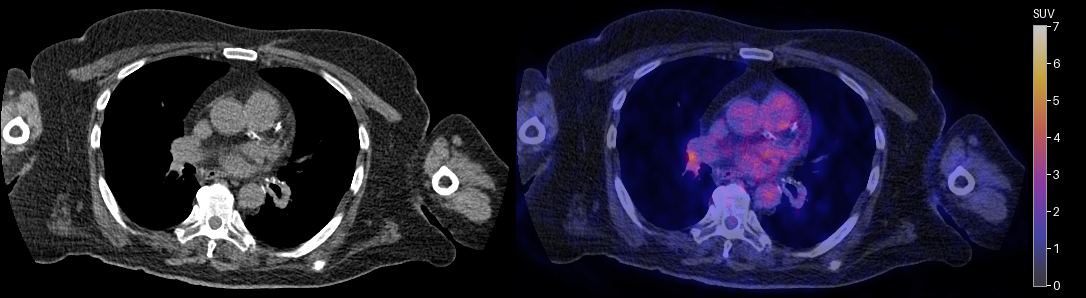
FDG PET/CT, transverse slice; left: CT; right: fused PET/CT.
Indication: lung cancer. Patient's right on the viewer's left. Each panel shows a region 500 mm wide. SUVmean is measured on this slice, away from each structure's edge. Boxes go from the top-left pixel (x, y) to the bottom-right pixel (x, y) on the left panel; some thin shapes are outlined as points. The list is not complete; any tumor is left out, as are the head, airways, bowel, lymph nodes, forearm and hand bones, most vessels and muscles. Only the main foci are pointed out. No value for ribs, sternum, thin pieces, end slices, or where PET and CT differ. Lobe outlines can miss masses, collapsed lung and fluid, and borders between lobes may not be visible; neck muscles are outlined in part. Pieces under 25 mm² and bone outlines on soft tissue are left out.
Thoracic level.
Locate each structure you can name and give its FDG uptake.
Anatomy and uptake:
- Left lower lobe: (246, 188) to (340, 247); SUVmean about 0.7
- Right lower lobe: (112, 168) to (196, 228); SUVmean about 0.7
- Right middle lobe: (146, 120) to (182, 167)
- Left upper lobe: (260, 69) to (359, 196); SUVmean about 0.6
- Right upper lobe: (101, 57) to (227, 188); SUVmean about 0.5
- Left atrium: (220, 148) to (256, 171)
- Aorta: (209, 98) to (243, 133) and (238, 183) to (265, 208); SUVmean about 2.4
- Junction of the right ventricular outflow tract and the main pulmonary artery: (246, 91) to (279, 130); SUVmean about 2.7
- Pulmonary artery: (175, 152) to (199, 164)
- Left deep back muscles: (217, 242) to (253, 265); SUVmean about 0.9
- Right deep back muscles: (169, 237) to (205, 257); SUVmean about 0.9
- Left humerus: (432, 166) to (458, 194); SUVmean about 0.9
- Right humerus: (3, 117) to (29, 143); SUVmean about 0.9
- Left scapula: (314, 261) to (323, 268)
- Sternum: (223, 48) to (256, 60)
- Vertebrae (parts of two levels): (178, 185) to (248, 250) and (208, 240) to (216, 256); SUVmean about 1.1
- Right ribs: (118, 61) to (143, 77) and (97, 91) to (110, 110) and (91, 126) to (99, 148) and outline (100, 178) (113, 195) (117, 211) (125, 227) (117, 221) (117, 218) (107, 207) (101, 193) and (175, 206) to (197, 234)
- Left ribs: (324, 74) to (351, 99) and (358, 128) to (368, 148) and (351, 168) to (362, 194) and (232, 212) to (255, 248) and outline (337, 217) (340, 219) (336, 227) (316, 247) (299, 256) (277, 254) (296, 251)